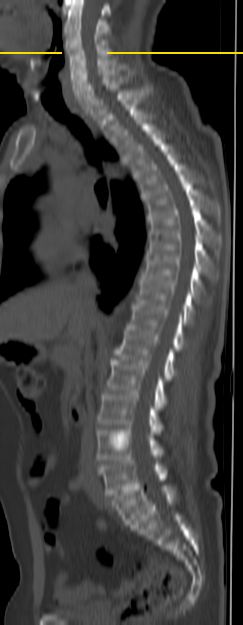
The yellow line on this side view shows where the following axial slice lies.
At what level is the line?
The line crosses the C4 vertebral body.
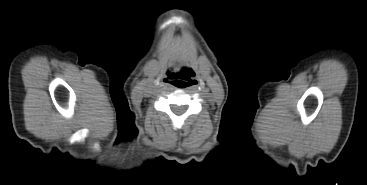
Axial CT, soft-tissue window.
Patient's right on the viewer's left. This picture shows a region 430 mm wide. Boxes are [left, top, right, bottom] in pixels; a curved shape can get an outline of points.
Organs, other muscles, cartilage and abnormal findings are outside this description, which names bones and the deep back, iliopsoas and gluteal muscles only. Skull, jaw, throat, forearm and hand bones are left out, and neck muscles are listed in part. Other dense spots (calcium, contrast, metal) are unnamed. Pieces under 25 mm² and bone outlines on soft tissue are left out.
C4 vertebra at [155, 94, 200, 128]. Left humerus: [298, 87, 322, 123]. The right humerus is at [49, 78, 74, 116]. Right scapula at [73, 130, 86, 139].